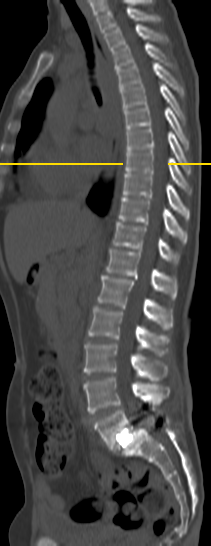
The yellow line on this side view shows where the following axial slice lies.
The slice is at T8.
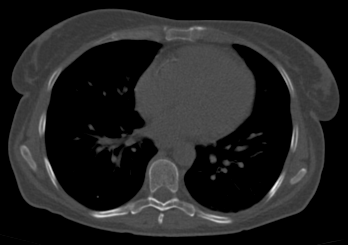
Transverse CT slice, bone window.
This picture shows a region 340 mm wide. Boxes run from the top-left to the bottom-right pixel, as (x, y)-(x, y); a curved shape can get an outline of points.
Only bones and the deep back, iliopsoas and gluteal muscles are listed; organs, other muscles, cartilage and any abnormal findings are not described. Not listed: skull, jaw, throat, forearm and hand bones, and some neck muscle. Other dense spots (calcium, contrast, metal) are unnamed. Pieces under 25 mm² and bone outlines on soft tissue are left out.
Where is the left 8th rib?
At (191, 205)-(233, 223).
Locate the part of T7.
At (158, 214)-(162, 221).
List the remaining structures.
Left deep back muscles: (166, 210)-(199, 227)
Right 6th rib: (38, 113)-(45, 135)
Sternum: (167, 28)-(194, 39)
Left 6th rib: (291, 125)-(297, 150)
Right 8th rib: (89, 201)-(135, 217)
Left 7th rib: (269, 171)-(285, 198)
Right 7th rib: (44, 156)-(56, 186)
T8 vertebra: (149, 159)-(177, 192) and (131, 198)-(194, 215)
Right scapula: (20, 145)-(36, 169)
Left 5th rib: (277, 64)-(293, 92)
Right deep back muscles: (129, 208)-(156, 224)
Right 5th rib: (47, 67)-(62, 89)
Right 4th rib: (109, 33)-(116, 40)
Left scapula: (291, 168)-(305, 183)